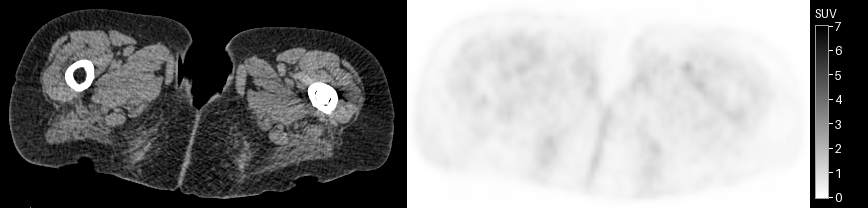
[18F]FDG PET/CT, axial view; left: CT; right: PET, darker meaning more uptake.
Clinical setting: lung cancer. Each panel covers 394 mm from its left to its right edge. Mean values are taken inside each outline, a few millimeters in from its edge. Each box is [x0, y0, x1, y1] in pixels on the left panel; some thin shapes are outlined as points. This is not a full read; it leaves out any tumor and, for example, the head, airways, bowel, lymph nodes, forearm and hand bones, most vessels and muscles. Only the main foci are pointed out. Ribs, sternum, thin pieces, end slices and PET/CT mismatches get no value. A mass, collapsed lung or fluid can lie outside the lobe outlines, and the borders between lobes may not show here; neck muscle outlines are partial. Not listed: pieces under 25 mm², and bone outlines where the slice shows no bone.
Upper thighs.
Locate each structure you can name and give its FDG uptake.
Structures:
- Left gluteus maximus: [276, 129, 331, 163]; SUVmean 0.6
- Right gluteus maximus: [54, 110, 107, 140]; SUVmean 0.6
- Left femur: [308, 81, 337, 114]; SUVmean 0.7
- Right femur: [65, 59, 93, 91]; SUVmean 0.6